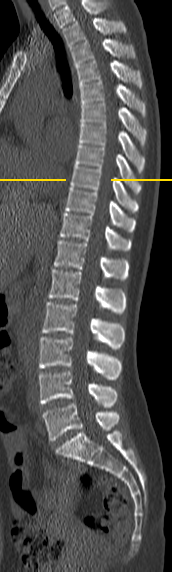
The yellow line on this side view shows where the following axial slice lies.
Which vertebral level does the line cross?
The slice is at T9.
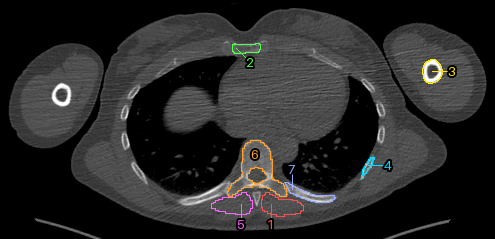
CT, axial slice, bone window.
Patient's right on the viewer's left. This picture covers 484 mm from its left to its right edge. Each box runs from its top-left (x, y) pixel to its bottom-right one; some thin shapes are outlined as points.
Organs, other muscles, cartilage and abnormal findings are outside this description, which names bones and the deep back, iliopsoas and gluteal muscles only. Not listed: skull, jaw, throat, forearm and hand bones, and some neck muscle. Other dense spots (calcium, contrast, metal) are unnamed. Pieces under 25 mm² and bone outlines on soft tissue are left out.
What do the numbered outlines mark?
1: left paraspinal muscles
2: sternum
3: left humerus
4: left rib 8
5: right paraspinal muscles
6: T9
7: left rib 9
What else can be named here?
Part of T8: (253, 191) to (260, 205)
Left rib 4: (310, 49) to (340, 68)
Left rib 5: (361, 78) to (374, 91)
Left rib 6: (376, 102) to (384, 116)
Left rib 7: (378, 126) to (384, 142)
Right rib 4: (156, 58) to (178, 76)
Right rib 5: (127, 85) to (140, 97)
Right rib 6: (121, 105) to (127, 119)
Right rib 7: (122, 132) to (129, 148)
Right rib 8: (131, 162) to (147, 184)
Right rib 9: outline (227, 179) (231, 181) (224, 193) (214, 198) (189, 205) (178, 201) (185, 197) (203, 194)
Right humerus: (51, 82) to (71, 106)